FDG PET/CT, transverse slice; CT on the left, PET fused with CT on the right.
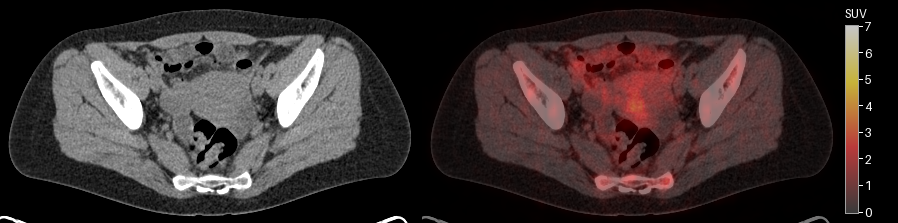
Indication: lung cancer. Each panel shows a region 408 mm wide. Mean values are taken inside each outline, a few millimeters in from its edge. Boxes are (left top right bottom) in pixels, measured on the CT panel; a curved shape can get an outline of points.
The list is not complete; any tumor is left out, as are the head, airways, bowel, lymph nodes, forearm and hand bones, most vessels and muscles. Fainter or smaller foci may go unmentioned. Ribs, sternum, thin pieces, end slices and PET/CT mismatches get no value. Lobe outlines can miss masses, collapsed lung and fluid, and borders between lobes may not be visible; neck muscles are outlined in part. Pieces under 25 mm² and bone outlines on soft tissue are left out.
Pelvic level.
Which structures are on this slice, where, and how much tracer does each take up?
| Structure | Location | Uptake |
|---|---|---|
| left external iliac artery | (256 65 263 75) | - |
| right external iliac artery | (145 65 154 73) | - |
| left external iliac vein | (251 76 263 95) | - |
| right external iliac vein | (150 74 160 90) | - |
| left gluteus maximus | outline 344,128 354,130 354,142 349,149 307,164 267,189 253,187 256,177 268,163 287,148 319,134 | SUVmean about 0.4 |
| right gluteus maximus | outline 59,123 152,160 166,174 174,190 159,192 126,173 71,155 59,139 | SUVmean about 0.4 |
| left gluteus medius | (295 53 358 136) | SUVmean about 0.6 |
| right gluteus medius | outline 62,67 72,71 78,95 101,117 107,129 126,139 109,133 76,130 59,122 54,73 | SUVmean about 0.5 |
| left gluteus minimus | outline 330,51 340,53 332,89 309,112 304,112 305,103 321,81 325,54 | SUVmean about 0.6 |
| right gluteus minimus | outline 78,60 86,62 98,92 120,122 111,121 85,98 76,70 | SUVmean about 0.6 |
| left iliopsoas | (262 37 318 92) | SUVmean about 0.5 |
| right iliopsoas | (90 45 147 95) | SUVmean about 0.5 |
| left ilium | (278 50 323 126) | SUVmean about 1.1 |
| right ilium | (91 60 141 129) | SUVmean about 1.0 |
| sacrum | (173 173 250 193) | SUVmean about 1.6 |